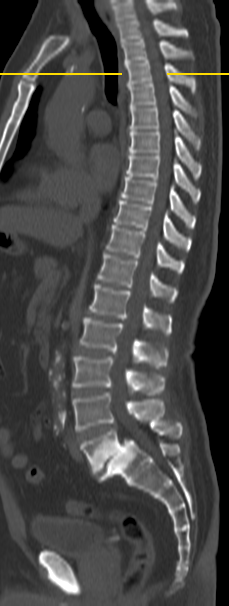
Sagittal CT along the spine; the yellow line, broken over the vertebra, marks the level of the next picture.
The line runs through the body of T4.
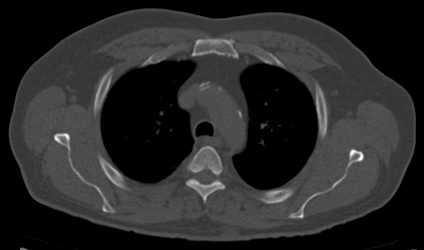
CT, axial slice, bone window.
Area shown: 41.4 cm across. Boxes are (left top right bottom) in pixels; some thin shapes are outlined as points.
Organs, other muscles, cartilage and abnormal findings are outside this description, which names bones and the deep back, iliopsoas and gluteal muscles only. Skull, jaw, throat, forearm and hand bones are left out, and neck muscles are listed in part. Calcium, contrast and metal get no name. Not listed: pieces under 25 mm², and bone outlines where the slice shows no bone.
T4 vertebra: (190 146 221 174) and (185 180 224 201). Left 2nd rib: (275 61 284 67). Left 3rd rib at (316 85 326 137). The left 4th rib is at (259 189 292 202). Right 2nd rib: (142 57 152 65). Right 3rd rib: outline 111,69 106,94 95,114 95,100 99,85 102,78. The right 4th rib is at outline 99,157 103,158 108,165 112,166 121,175 124,185 129,188 119,187 108,178. Left scapula: outline 351,149 360,151 363,154 362,160 352,163 345,176 331,189 312,197 305,204 302,217 290,217 289,215 310,196 327,190 344,174. The right scapula is at outline 57,133 67,133 70,136 70,157 73,166 86,181 100,189 114,211 104,211 100,193 73,170 67,148 54,138. Left deep back muscles: (208 192 240 216). The right deep back muscles are at (167 191 200 214).